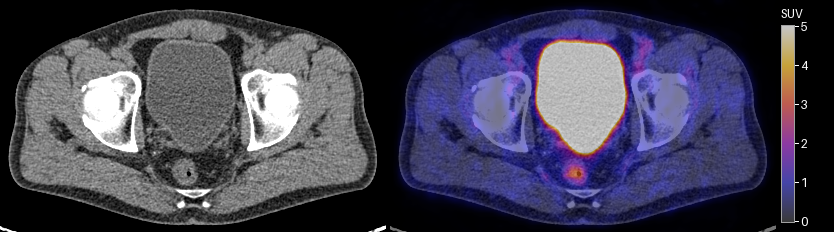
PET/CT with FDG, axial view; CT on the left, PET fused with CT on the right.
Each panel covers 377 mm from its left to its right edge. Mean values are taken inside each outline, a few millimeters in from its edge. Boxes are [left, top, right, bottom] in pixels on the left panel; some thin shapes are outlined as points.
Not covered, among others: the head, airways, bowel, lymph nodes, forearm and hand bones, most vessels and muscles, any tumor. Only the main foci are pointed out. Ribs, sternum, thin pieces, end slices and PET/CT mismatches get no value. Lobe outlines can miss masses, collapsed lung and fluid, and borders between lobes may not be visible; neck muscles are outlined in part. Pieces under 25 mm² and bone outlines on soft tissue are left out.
Pelvis.
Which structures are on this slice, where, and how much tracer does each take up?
[{"structure": "bladder", "location": "[146, 41, 234, 135]", "uptake": "peak above the display maximum of SUV 5"}, {"structure": "left external iliac or femoral artery", "location": "[253, 43, 263, 53]"}, {"structure": "right external iliac or femoral artery", "location": "[112, 48, 121, 57]"}, {"structure": "left external iliac or femoral vein", "location": "[242, 51, 254, 65]"}, {"structure": "right external iliac or femoral vein", "location": "[122, 52, 134, 67]"}, {"structure": "left gluteus maximus", "location": "[215, 137, 362, 210]", "uptake": "mean SUV 0.5"}, {"structure": "right gluteus maximus", "location": "[25, 146, 169, 211]", "uptake": "mean SUV 0.6"}, {"structure": "left gluteus medius", "location": "[306, 74, 352, 147]", "uptake": "mean SUV 0.6"}, {"structure": "right gluteus medius", "location": "[25, 81, 63, 148]", "uptake": "mean SUV 0.7"}, {"structure": "left gluteus minimus", "location": "[293, 69, 323, 137]", "uptake": "mean SUV 0.7"}, {"structure": "right gluteus minimus", "location": "[56, 98, 92, 139]", "uptake": "mean SUV 0.7"}, {"structure": "left iliopsoas muscle", "location": "[256, 41, 306, 70]", "uptake": "mean SUV 0.7"}, {"structure": "right iliopsoas muscle", "location": "[75, 47, 118, 73]", "uptake": "mean SUV 0.8"}, {"structure": "left iliac bone and acetabulum", "location": "[241, 69, 300, 150]", "uptake": "mean SUV 0.8"}, {"structure": "right iliac bone and acetabulum", "location": "[84, 71, 140, 151]", "uptake": "mean SUV 0.7"}, {"structure": "sacrum", "location": "[178, 189, 209, 197]"}, {"structure": "left femur", "location": "[263, 86, 301, 117]"}, {"structure": "right femur", "location": "[81, 87, 120, 120]", "uptake": "mean SUV 0.5"}]
Increased uptake in or close to the bladder lies at [147, 42, 235, 153]; peak above the display maximum of SUV 5.